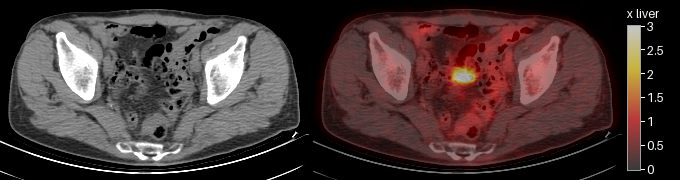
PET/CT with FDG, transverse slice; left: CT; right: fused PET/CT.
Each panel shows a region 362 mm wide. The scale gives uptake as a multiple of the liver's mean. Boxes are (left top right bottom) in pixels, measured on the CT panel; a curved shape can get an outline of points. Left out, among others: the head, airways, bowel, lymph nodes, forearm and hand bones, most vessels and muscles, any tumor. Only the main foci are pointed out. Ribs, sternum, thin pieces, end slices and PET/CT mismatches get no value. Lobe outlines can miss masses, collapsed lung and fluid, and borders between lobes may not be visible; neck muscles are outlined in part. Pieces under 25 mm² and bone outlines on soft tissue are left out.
Pelvic level.
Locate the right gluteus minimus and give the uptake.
Outline 42,35 49,42 53,67 72,95 58,91 45,78 38,54 38,41; mean uptake 0.3 times the liver's.
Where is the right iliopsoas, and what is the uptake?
Outline 57,23 68,24 93,40 99,50 98,57 90,56 63,33 55,30 53,26; mean uptake 0.3 times the liver's.
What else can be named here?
Left iliopsoas: (202 24 249 58); mean uptake 0.4 times the liver's
Left ilium and acetabulum: (205 36 245 103); mean uptake 0.6 times the liver's
Left gluteus medius: (232 39 284 104); mean uptake 0.3 times the liver's
Right iliac vein: (104 61 112 74)
Left external iliac artery: (193 49 198 56)
Right gluteus maximus: (26 98 116 153); mean uptake 0.2 times the liver's
Sacrum: (117 143 180 160); mean uptake 0.3 times the liver's
Right gluteus medius: (18 43 52 103); mean uptake 0.3 times the liver's
Right ilium and acetabulum: (56 33 97 100); mean uptake 0.5 times the liver's
Right external iliac artery: (104 54 109 62)
Left external iliac or femoral vein: (191 57 199 72)
Left gluteus minimus: outline 256,38 261,41 258,73 243,93 230,99 246,71 251,43; mean uptake 0.3 times the liver's
Left gluteus maximus: (188 102 279 152); mean uptake 0.3 times the liver's
Further areas of uptake in the abdomen or pelvis: (140 69 161 82); peak over 3 x liver, where the scale ends.